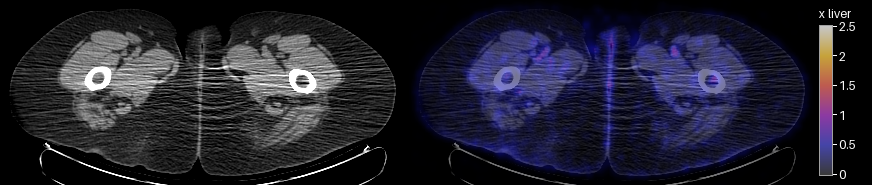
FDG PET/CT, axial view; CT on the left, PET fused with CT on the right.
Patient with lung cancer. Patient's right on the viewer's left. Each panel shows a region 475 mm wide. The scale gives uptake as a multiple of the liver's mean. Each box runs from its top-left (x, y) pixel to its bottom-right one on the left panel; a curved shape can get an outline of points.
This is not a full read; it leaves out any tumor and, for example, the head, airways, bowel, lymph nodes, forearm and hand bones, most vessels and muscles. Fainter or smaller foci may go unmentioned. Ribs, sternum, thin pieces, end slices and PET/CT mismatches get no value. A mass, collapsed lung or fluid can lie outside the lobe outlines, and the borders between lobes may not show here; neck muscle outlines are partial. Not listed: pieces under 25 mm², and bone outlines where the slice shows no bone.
Level of the upper thighs, below the pelvic bones.
Anatomy and uptake:
- Left gluteus maximus: (272, 104) to (323, 140); mean uptake 0.2 times the liver's
- Right gluteus maximus: (77, 102) to (111, 127); mean uptake 0.3 times the liver's
- Left femur: (289, 69) to (316, 93); mean uptake 0.4 times the liver's
- Right femur: (84, 66) to (111, 90); mean uptake 0.4 times the liver's